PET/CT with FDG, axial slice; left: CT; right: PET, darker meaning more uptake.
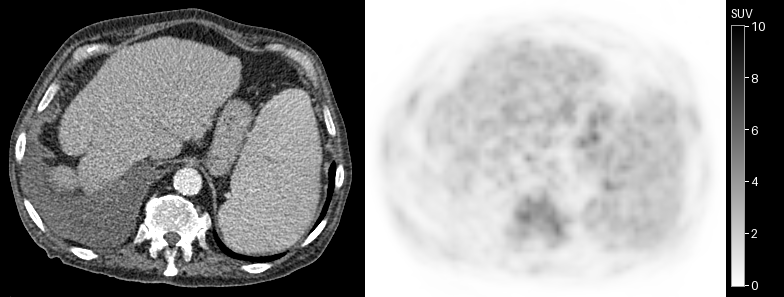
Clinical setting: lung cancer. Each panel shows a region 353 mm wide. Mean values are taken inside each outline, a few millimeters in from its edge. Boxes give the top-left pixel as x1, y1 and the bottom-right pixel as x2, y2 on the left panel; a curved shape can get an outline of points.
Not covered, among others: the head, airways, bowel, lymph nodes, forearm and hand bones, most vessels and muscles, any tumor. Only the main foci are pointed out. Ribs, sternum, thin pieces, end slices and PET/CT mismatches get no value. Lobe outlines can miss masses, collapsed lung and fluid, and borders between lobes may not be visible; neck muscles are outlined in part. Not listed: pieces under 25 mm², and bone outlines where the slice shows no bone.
Level of the lung bases and upper abdomen.
| Structure | Location | Uptake |
|---|---|---|
| liver | x1=49 y1=35 x2=241 y2=194 | - |
| left lower lobe | x1=216 y1=237 x2=279 y2=261 and x1=317 y1=163 x2=335 y2=222 | - |
| spleen | x1=219 y1=88 x2=321 y2=253 | - |
| stomach | x1=205 y1=99 x2=252 y2=174 | - |
| aorta | x1=173 y1=168 x2=201 y2=194 | SUVmean 1.7 |
| inferior vena cava | x1=136 y1=148 x2=152 y2=159 | - |
| left deep back muscles | x1=179 y1=254 x2=228 y2=275 | SUVmean 0.7 |
| right deep back muscles | x1=114 y1=249 x2=164 y2=271 | SUVmean 0.8 |
| vertebrae (parts of two levels) | x1=146 y1=195 x2=201 y2=261 and x1=165 y1=257 x2=176 y2=275 | SUVmean 3.7 |
| right ribs | x1=39 y1=86 x2=53 y2=110 and x1=16 y1=132 x2=25 y2=159 and x1=25 y1=199 x2=42 y2=228 and x1=136 y1=225 x2=147 y2=240 and x1=71 y1=248 x2=95 y2=258 | - |
| left ribs | x1=323 y1=106 x2=335 y2=133 and x1=336 y1=165 x2=342 y2=185 and x1=303 y1=220 x2=325 y2=244 and x1=198 y1=231 x2=204 y2=241 and x1=243 y1=263 x2=272 y2=271 | - |